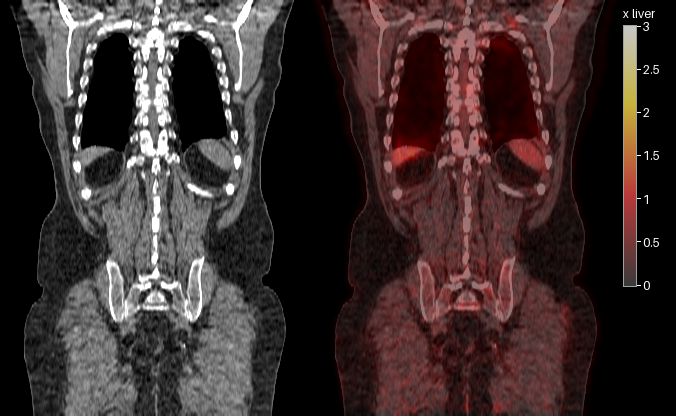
[18F]FDG PET/CT, coronal slice; left: CT; right: fused PET/CT.
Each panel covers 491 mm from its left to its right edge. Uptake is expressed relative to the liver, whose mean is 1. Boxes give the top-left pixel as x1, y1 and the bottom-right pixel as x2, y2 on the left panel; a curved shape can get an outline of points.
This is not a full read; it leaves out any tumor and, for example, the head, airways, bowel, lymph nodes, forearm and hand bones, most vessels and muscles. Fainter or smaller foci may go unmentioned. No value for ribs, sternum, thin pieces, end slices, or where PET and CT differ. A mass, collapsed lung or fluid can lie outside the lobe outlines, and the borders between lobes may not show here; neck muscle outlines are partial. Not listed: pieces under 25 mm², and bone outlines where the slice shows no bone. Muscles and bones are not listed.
The plane lies in the back part of the trunk.
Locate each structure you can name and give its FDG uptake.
The liver is at x1=81 y1=147 x2=105 y2=165, here 1.1 times the whole liver's mean. The left lower lobe is at x1=173 y1=47 x2=226 y2=149, mean uptake 0.3 times the liver's. Right lower lobe x1=82 y1=63 x2=132 y2=149: mean uptake 0.3 times the liver's. The left upper lobe is at x1=180 y1=38 x2=205 y2=49. The right upper lobe is at x1=95 y1=34 x2=132 y2=68, mean uptake 0.3 times the liver's. Spleen, x1=199 y1=141 x2=230 y2=168, mean uptake 0.8 times the liver's.